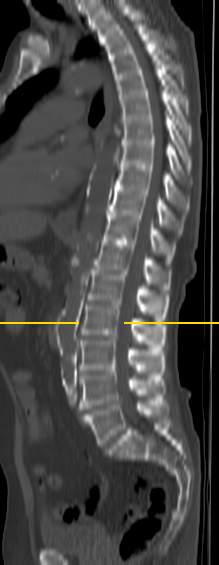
Sagittal CT along the spine; the yellow line, broken over the vertebra, marks the level of the next picture.
The line runs through the body of L2.
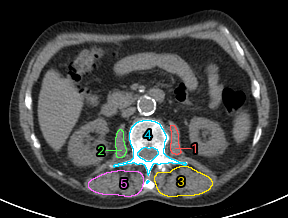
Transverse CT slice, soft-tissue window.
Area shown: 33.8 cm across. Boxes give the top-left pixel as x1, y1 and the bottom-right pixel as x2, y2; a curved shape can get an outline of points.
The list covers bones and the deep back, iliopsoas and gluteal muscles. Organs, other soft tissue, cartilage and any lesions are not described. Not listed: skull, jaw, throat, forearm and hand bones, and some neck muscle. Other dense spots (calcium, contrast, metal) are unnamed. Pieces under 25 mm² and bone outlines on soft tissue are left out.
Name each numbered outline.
1: left psoas
2: right psoas
3: left deep back muscles
4: L2 vertebra
5: right deep back muscles
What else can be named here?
Part of L1: x1=145 y1=182 x2=153 y2=187
Left 10th rib: x1=254 y1=89 x2=258 y2=97
Left 11th rib: x1=254 y1=129 x2=260 y2=143
Right 10th rib: x1=25 y1=98 x2=29 y2=107
Right 11th rib: x1=32 y1=135 x2=38 y2=147